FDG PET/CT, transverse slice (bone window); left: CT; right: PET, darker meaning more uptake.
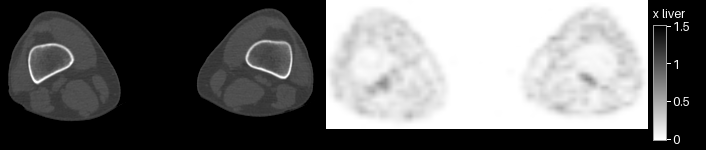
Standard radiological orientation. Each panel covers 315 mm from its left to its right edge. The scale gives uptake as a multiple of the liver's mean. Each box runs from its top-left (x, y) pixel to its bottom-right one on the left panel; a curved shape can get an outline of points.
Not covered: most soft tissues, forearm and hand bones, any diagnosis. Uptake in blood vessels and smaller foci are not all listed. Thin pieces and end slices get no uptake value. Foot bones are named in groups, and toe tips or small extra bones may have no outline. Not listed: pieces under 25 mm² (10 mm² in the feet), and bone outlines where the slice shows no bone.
The slice passes through the thighs.
[{"structure": "left femur", "location": "(244, 39) to (292, 79)", "uptake": "mean uptake 0.1 times the liver's"}, {"structure": "right femur", "location": "(28, 42) to (74, 83)", "uptake": "mean uptake 0.1 times the liver's"}]